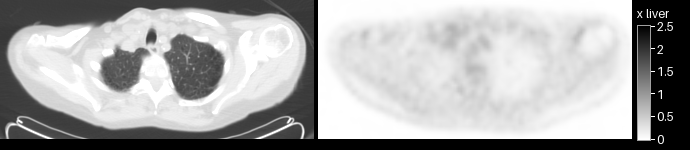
FDG PET/CT, axial view (lung window); left: CT; right: PET, darker meaning more uptake.
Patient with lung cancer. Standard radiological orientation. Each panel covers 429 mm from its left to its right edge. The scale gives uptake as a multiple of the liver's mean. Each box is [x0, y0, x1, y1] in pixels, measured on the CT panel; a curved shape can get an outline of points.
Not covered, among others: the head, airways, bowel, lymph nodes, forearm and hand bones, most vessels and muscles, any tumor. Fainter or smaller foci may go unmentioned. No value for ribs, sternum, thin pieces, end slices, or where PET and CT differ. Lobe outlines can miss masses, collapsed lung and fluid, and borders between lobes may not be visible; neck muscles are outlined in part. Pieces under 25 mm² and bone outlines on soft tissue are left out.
The slice passes through the chest.
Structures:
- Left upper lobe: [164, 34, 223, 99]; mean uptake 0.1 times the liver's
- Right upper lobe: [100, 45, 149, 92]; mean uptake 0.2 times the liver's
- Left thyroid lobe: [152, 20, 166, 31]
- Right thyroid lobe: [139, 19, 151, 30]
- Left deep back muscles: [159, 97, 177, 112]; mean uptake 0.4 times the liver's
- Right deep back muscles: [131, 93, 152, 111]; mean uptake 0.4 times the liver's
- Left clavicle: [192, 14, 218, 26]
- Right clavicle: [45, 29, 86, 47]
- Left humerus: [259, 25, 292, 56]; mean uptake 0.1 times the liver's
- Left scapula: outline 246,32 251,33 250,42 253,45 258,44 267,58 258,60 255,69 238,94 226,98 216,112 213,112 221,99 237,86 245,73 245,64 238,44 241,36; mean uptake 0.3 times the liver's
- Right scapula: outline 42,65 69,84 73,83 73,66 80,68 84,73 85,85 99,107 95,109 86,99 70,92 41,71 39,67 and [26, 36, 45, 55]; mean uptake 0.3 times the liver's
- Vertebrae (parts of three levels): [145, 55, 163, 63] and [145, 63, 167, 76] and outline 145,81 148,82 154,93 157,93 166,81 172,93 161,96 156,104 149,92 134,93 144,85; mean uptake 0.6 times the liver's
- Right ribs: [103, 50, 112, 56] and [91, 62, 99, 71] and [140, 66, 144, 72] and [94, 79, 107, 90] and [132, 81, 143, 90]
- Left ribs: [194, 37, 207, 41] and [215, 43, 225, 49] and [224, 61, 228, 72] and [168, 78, 174, 87] and outline 220,87 220,91 205,103 186,106 180,103 181,100 201,102